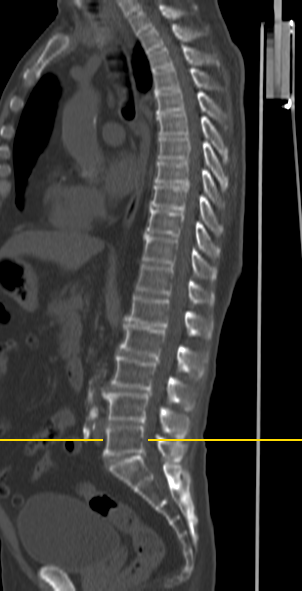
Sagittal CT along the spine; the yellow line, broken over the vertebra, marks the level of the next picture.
The line runs through the body of L5.
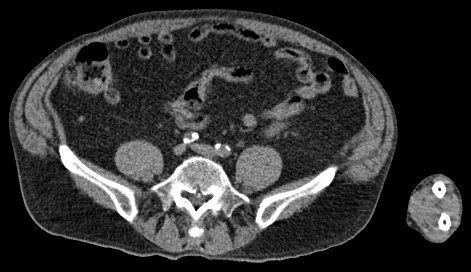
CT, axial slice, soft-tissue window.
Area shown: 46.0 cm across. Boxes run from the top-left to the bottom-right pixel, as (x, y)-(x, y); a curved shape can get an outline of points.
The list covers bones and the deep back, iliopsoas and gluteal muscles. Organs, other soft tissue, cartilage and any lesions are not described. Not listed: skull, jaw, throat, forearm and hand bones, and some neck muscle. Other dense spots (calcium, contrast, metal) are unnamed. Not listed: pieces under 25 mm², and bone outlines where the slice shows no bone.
Labeled structures:
Part of L4: (190, 231)-(197, 235)
L5 vertebra: (153, 157)-(247, 219)
Left ilium: outline (330, 167) (335, 167) (335, 172) (329, 184) (317, 192) (293, 199) (274, 221) (261, 229) (258, 226) (256, 213) (265, 197) (303, 187)
Right ilium: outline (62, 143) (85, 167) (133, 191) (137, 213) (132, 221) (118, 212) (113, 199) (101, 187) (65, 166) (59, 153)
Left deep back muscles: (204, 220)-(252, 252)
Right deep back muscles: (139, 208)-(187, 249)
Left gluteus medius: (282, 202)-(311, 216)
Right gluteus medius: (68, 174)-(112, 209)
Left psoas: (236, 147)-(278, 187)
Right psoas: (116, 140)-(161, 176)
Right iliacus: (88, 162)-(121, 181)